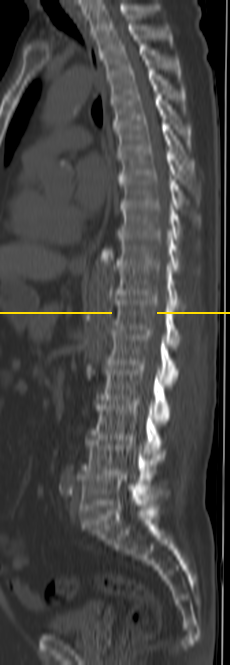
The yellow line on this side view shows where the following axial slice lies.
Level: T12.
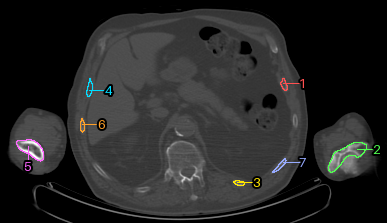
Transverse CT slice, bone window.
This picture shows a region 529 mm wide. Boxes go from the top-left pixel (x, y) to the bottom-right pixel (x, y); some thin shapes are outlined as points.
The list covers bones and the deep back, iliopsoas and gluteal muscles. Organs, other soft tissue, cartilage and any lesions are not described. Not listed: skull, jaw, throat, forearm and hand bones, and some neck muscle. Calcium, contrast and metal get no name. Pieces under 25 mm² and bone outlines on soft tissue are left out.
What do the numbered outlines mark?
1: left 8th rib
2: left humerus
3: left 11th rib
4: right 8th rib
5: right humerus
6: right 9th rib
7: left 10th rib
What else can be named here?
T12 vertebra: (166, 141) to (203, 188) and (191, 195) to (196, 199)
Left 9th rib: (293, 114) to (297, 127)
Right 10th rib: (93, 163) to (108, 178)
Right 11th rib: (136, 187) to (148, 191)
Right 12th rib: (164, 172) to (170, 181)
Left deep back muscles: (197, 177) to (240, 200)
Right deep back muscles: (140, 185) to (188, 204)